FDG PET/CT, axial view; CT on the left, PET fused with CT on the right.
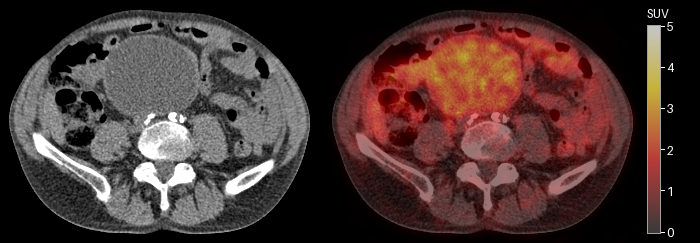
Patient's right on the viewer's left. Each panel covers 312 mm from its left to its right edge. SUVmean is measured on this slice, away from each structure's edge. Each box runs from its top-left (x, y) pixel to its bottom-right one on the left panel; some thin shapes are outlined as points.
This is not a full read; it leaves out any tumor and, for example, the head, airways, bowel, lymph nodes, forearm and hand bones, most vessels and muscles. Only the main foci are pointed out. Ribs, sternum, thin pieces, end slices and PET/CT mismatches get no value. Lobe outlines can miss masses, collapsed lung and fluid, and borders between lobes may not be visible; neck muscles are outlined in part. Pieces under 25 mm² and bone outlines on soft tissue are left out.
Level of the iliac crests.
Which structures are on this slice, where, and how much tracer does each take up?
Anatomy and uptake:
Liver: (42, 91) to (64, 142); SUVmean 1.9
Left iliac artery: (169, 112) to (185, 122)
Right iliac artery: (134, 114) to (152, 125)
Left deep back muscles: (173, 185) to (221, 222); SUVmean 0.6
Right deep back muscles: (111, 182) to (158, 222); SUVmean 0.5
Right gluteus medius: (57, 165) to (84, 182)
Left psoas: (194, 115) to (225, 160); SUVmean 0.7
Right psoas: (91, 123) to (128, 159); SUVmean 0.8
Right iliacus: (76, 158) to (87, 164)
Left ilium: outline (271, 158) (272, 168) (258, 181) (238, 193) (225, 194) (225, 185) (229, 180); SUVmean 0.7
Right ilium: outline (34, 132) (39, 132) (66, 157) (102, 175) (110, 188) (107, 201) (102, 201) (96, 189) (78, 174) (37, 151) (32, 140); SUVmean 0.7
Vertebrae (parts of two levels): (139, 121) to (185, 157) and (134, 163) to (155, 176) and (176, 163) to (195, 179) and outline (146, 169) (150, 169) (162, 185) (167, 185) (176, 171) (184, 174) (190, 181) (168, 184) (165, 189) (168, 205) (162, 208) (160, 189) (150, 182) (137, 179) (140, 172); SUVmean 0.9